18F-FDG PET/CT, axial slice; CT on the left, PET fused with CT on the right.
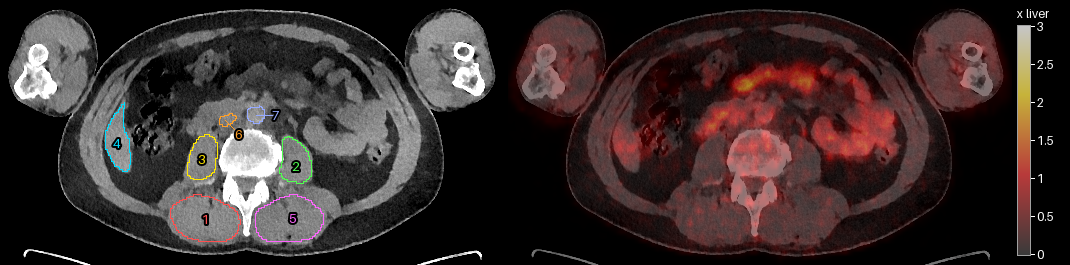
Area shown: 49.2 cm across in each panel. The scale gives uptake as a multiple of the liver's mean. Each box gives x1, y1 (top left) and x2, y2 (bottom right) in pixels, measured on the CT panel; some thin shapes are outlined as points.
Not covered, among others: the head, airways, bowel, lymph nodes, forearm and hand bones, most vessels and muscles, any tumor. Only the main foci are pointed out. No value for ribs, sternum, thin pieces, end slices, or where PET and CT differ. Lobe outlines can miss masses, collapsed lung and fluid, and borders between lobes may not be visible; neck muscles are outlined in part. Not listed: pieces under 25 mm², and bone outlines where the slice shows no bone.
Abdomen.
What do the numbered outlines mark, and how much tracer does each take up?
1: right paraspinal muscles, about 0.3 x liver
2: left psoas muscle, about 0.2 x liver
3: right psoas muscle, about 0.2 x liver
4: liver
5: left paraspinal muscles, about 0.2 x liver
6: IVC
7: aorta
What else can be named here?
Vertebrae (parts of two levels): x1=220 y1=130 x2=281 y2=201 and x1=194 y1=179 x2=213 y2=186 and x1=230 y1=190 x2=261 y2=235; about 0.6 x liver